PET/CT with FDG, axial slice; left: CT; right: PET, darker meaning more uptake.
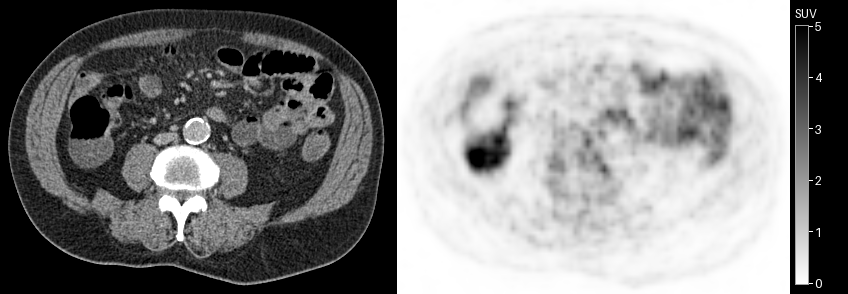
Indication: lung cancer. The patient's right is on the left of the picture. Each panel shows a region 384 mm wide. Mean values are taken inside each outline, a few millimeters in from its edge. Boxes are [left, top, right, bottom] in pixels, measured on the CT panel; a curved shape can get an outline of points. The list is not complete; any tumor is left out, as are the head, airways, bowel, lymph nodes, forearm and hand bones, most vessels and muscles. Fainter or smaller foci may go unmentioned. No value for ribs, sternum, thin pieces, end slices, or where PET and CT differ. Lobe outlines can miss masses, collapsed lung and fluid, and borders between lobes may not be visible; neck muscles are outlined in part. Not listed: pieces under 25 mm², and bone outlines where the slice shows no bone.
Abdomen.
[{"structure": "aorta", "location": "[183, 118, 210, 143]", "uptake": "mean SUV 1.7"}, {"structure": "IVC", "location": "[154, 132, 177, 144]"}, {"structure": "left paraspinal muscles", "location": "[187, 207, 246, 254]", "uptake": "mean SUV 0.7"}, {"structure": "right paraspinal muscles", "location": "[114, 206, 173, 248]", "uptake": "mean SUV 0.7"}, {"structure": "left psoas muscle", "location": "[217, 155, 246, 195]", "uptake": "mean SUV 0.6"}, {"structure": "right psoas muscle", "location": "[124, 144, 154, 189]", "uptake": "mean SUV 0.6"}, {"structure": "vertebrae (parts of two levels)", "location": "outline 182,147 186,147 190,152 203,152 217,166 217,180 212,185 204,185 198,161 185,153 and [150, 149, 175, 185] and [159, 197, 166, 206] and [195, 197, 206, 209] and outline 167,198 177,201 179,206 190,200 197,200 201,206 190,211 184,218 180,240 176,237 178,223 175,215 169,209 161,208", "uptake": "mean SUV 1.2"}]
Further areas of uptake in the abdomen or pelvis: [71, 136, 107, 168]; peak above the display maximum of SUV 5.